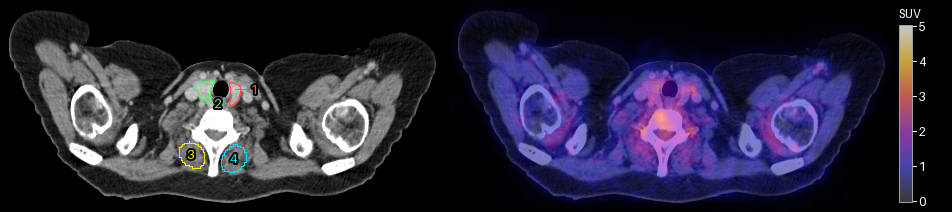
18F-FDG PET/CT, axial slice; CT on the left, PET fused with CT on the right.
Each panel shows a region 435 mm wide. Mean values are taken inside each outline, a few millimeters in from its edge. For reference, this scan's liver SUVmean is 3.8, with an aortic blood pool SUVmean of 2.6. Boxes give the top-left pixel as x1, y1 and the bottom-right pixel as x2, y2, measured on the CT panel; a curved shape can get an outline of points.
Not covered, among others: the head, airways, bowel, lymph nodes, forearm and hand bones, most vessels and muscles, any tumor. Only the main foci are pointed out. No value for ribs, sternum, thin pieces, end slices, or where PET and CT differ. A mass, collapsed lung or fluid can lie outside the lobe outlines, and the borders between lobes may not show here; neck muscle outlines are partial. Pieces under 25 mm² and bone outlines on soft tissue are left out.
Level of the lower cervical spine.
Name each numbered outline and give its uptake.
1: left thyroid lobe
2: right thyroid lobe, SUVmean 2.1, below the liver
3: right deep back muscles (part), SUVmean 1.6
4: left deep back muscles (part), SUVmean 1.5
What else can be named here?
Left clavicle: x1=290 y1=125 x2=314 y2=155; SUVmean 0.8
Right clavicle: x1=116 y1=124 x2=137 y2=153; SUVmean 1.1
Left humerus: x1=322 y1=99 x2=367 y2=152; SUVmean 1.0
Right humerus: x1=71 y1=84 x2=112 y2=139; SUVmean 0.9
Left scapula: x1=323 y1=157 x2=353 y2=174; SUVmean 0.8
Right scapula: x1=70 y1=143 x2=100 y2=164; SUVmean 0.7
Cervical vertebrae (parts of two levels): x1=205 y1=110 x2=229 y2=117 and outline 204,115 208,115 213,123 231,115 233,129 249,129 223,147 218,155 215,175 209,174 210,156 204,144 184,126 194,124 197,127; SUVmean 1.9